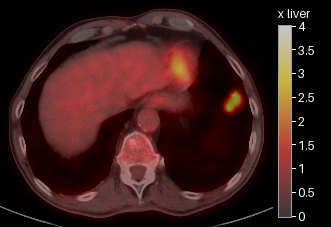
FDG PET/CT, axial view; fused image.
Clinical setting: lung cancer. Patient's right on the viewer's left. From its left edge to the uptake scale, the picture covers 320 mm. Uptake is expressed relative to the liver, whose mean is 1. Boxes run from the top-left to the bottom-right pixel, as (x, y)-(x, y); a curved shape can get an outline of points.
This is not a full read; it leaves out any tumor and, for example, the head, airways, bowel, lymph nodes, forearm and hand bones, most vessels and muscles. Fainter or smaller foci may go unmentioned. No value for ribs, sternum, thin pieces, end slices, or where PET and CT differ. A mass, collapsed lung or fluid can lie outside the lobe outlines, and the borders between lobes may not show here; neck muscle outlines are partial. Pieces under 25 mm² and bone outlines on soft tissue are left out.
Level of the lung bases and upper abdomen.
[{"structure": "liver", "location": "(45, 43)-(163, 141)", "uptake": "mean uptake on this slice 1.1 times the whole liver's mean"}, {"structure": "left lower lobe", "location": "(158, 75)-(251, 191)", "uptake": "mean uptake 0.2 times the liver's"}, {"structure": "right lower lobe", "location": "outline (59, 49) (70, 51) (44, 78) (35, 104) (44, 142) (57, 156) (65, 160) (79, 157) (97, 143) (104, 122) (122, 112) (131, 112) (129, 118) (122, 122) (117, 134) (107, 173) (93, 187) (78, 193) (54, 191) (38, 178) (27, 155) (21, 123) (26, 99) (35, 80) (47, 68)", "uptake": "mean uptake 0.3 times the liver's"}, {"structure": "right middle lobe", "location": "(61, 42)-(87, 51)"}, {"structure": "left upper lobe", "location": "(200, 42)-(235, 77)"}, {"structure": "myocardium", "location": "(179, 54)-(192, 69)", "uptake": "peak uptake 2.5 times the liver's mean"}, {"structure": "aorta", "location": "(138, 110)-(160, 130)", "uptake": "mean uptake 0.8 times the liver's"}, {"structure": "inferior vena cava", "location": "(106, 97)-(126, 111)", "uptake": "mean uptake 0.8 times the liver's"}, {"structure": "left deep back muscles", "location": "(145, 184)-(185, 207)", "uptake": "mean uptake 0.4 times the liver's"}, {"structure": "right deep back muscles", "location": "(91, 185)-(134, 208)", "uptake": "mean uptake 0.4 times the liver's"}, {"structure": "vertebrae (parts of two levels)", "location": "(117, 132)-(158, 177) and outline (148, 177) (153, 178) (153, 180) (143, 188) (139, 199) (135, 190) (121, 180) (123, 178) (139, 183)", "uptake": "mean uptake 1.1 times the liver's"}, {"structure": "right ribs", "location": "(31, 64)-(45, 80) and (16, 101)-(23, 117) and (19, 137)-(25, 154) and (35, 179)-(50, 195) and (78, 192)-(95, 200)"}, {"structure": "left ribs", "location": "(229, 58)-(243, 78) and (249, 99)-(257, 115) and (249, 133)-(255, 152) and (160, 158)-(163, 165) and (225, 173)-(240, 190) and (181, 192)-(199, 198)"}]
There is a focus of increased uptake in the left lung field, in or next to the left lower lobe (peak uptake 3.6 times the liver's mean), at (224, 90)-(242, 112).